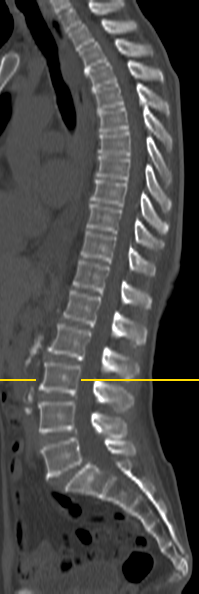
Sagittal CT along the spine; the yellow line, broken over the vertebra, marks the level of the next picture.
The line crosses the L3 vertebral body.
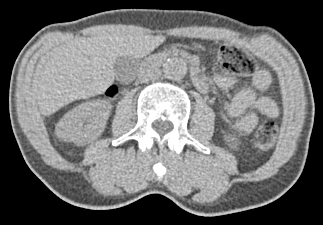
CT, axial slice, soft-tissue window.
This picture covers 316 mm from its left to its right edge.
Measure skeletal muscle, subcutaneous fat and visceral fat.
Visceral fat: 56 cm², mean density -70 HU
Skeletal muscle: 148 cm², mean density 38 HU
Subcutaneous fat: 85 cm²